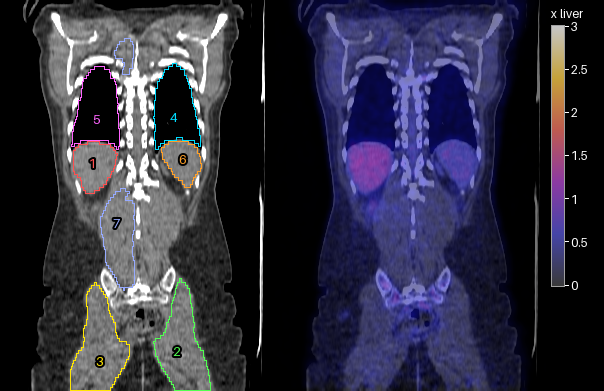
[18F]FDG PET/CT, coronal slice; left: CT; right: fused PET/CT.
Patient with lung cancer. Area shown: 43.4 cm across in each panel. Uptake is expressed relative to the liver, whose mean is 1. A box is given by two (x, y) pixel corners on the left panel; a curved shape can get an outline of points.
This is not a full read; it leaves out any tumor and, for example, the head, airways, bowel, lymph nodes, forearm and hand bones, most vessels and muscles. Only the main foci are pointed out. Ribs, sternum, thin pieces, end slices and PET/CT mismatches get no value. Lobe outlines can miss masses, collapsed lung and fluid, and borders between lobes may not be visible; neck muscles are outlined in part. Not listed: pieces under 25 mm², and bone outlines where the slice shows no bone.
The plane lies in the back part of the trunk.
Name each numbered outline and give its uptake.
1: liver, here 1.0 times the whole liver's mean
2: left gluteus maximus, about 0.3 x liver
3: right gluteus maximus, about 0.3 x liver
4: lower lobe of the left lung, about 0.4 x liver
5: lower lobe of the right lung, about 0.4 x liver
6: spleen, about 0.7 x liver
7: right paraspinal muscles, about 0.3 x liver
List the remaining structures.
Left paraspinal muscles: (141, 188)-(176, 284) and (138, 34)-(157, 74); about 0.3 x liver
Left iliac bone: (160, 266)-(174, 290); about 0.6 x liver
Right iliac bone: (100, 269)-(115, 296); about 0.7 x liver
Sacrum: (111, 278)-(167, 309); about 0.7 x liver
Left scapula: outline (219, 16) (226, 16) (226, 18) (222, 27) (214, 34) (211, 43) (206, 44) (205, 80) (201, 93) (199, 84) (204, 74) (204, 47) (197, 40) (178, 40) (178, 34) (186, 34) (187, 38) (188, 34) (192, 34) (193, 38) (207, 41) (211, 37)
Right scapula: outline (53, 13) (58, 16) (61, 30) (70, 41) (89, 41) (90, 38) (94, 37) (93, 31) (96, 31) (96, 40) (93, 43) (73, 44) (69, 69) (69, 83) (72, 84) (71, 93) (67, 93) (67, 63) (70, 47) (60, 31) (57, 30) (52, 18)
Vertebrae (parts of 11 levels): (134, 56)-(136, 65) and (116, 59)-(122, 68) and (150, 63)-(152, 68) and (131, 66)-(138, 77) and (119, 75)-(152, 90) and (124, 88)-(133, 102) and (138, 88)-(147, 99) and (126, 100)-(132, 112) and (141, 100)-(145, 112) and (127, 116)-(132, 127) and (141, 116)-(145, 127) and (127, 135)-(132, 146) and (141, 135)-(146, 146) and (126, 153)-(134, 177) and (141, 153)-(148, 171) and (126, 172)-(131, 184) and (144, 172)-(157, 187) and (133, 185)-(143, 199) and (146, 197)-(149, 199) and (136, 206)-(139, 221) and (136, 231)-(139, 237)
Right ribs: (81, 56)-(112, 68) and (112, 72)-(118, 80) and (75, 78)-(81, 87) and (117, 88)-(121, 93) and (73, 97)-(77, 108) and (119, 100)-(123, 108) and (119, 119)-(125, 127) and (67, 122)-(72, 134) and (120, 138)-(124, 146) and (67, 147)-(70, 162) and (116, 160)-(122, 171) and (75, 181)-(79, 193)
Left ribs: (169, 47)-(187, 55) and (160, 59)-(173, 65) and (181, 63)-(193, 74) and (152, 72)-(161, 80) and (190, 78)-(197, 90) and (150, 88)-(154, 93) and (194, 100)-(199, 112) and (148, 100)-(152, 108) and (198, 119)-(203, 134) and (148, 119)-(153, 127) and (149, 138)-(153, 143) and (202, 147)-(205, 159) and (152, 160)-(157, 168) and (196, 175)-(198, 187)